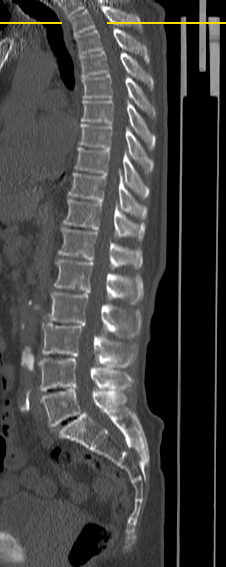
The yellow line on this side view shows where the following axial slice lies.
The line crosses the T3 vertebral body.
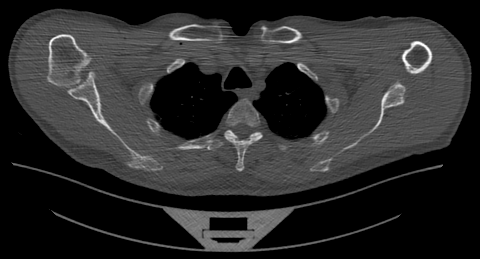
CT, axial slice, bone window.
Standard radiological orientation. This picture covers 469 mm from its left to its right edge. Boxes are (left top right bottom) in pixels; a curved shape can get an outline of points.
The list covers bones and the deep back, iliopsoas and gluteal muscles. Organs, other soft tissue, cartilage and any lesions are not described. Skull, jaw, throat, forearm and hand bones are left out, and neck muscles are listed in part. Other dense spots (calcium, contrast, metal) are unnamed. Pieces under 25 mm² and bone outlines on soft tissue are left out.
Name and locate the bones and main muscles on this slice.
T3 at (226 99 259 126) and outline 260,135 262,137 259,140 253,141 246,147 243,153 243,169 236,169 238,151 235,145 224,136 234,138 236,141 243,139 248,141 249,138. Part of T4: (207 139 222 149) and (224 130 235 137) and (250 133 260 137). Left rib 1 at (298 64 317 80). Left rib 2: (326 96 339 112). Left rib 3: (312 131 328 144). Left rib 4: (280 145 286 149). Right rib 1 at (167 59 185 72). Right rib 2: (139 84 152 104). The right rib 3 is at (147 119 159 132). Right rib 4 at (178 136 210 149). The left clavicle is at (261 26 302 43). Right clavicle: (168 24 222 43). The left humerus is at (401 40 432 74). The right humerus is at (46 34 91 88). The left scapula is at outline 395,81 400,82 405,87 406,92 404,97 404,101 399,105 392,106 388,108 384,112 382,119 378,126 373,131 364,136 355,145 347,148 339,153 337,153 331,160 329,166 326,170 323,171 321,170 312,170 311,168 316,163 335,155 343,148 355,142 364,134 367,133 375,125 380,113 381,99 389,87. Right scapula at outline 88,71 94,74 102,112 109,125 131,148 151,155 160,169 129,165 130,154 123,144 94,118 84,101 68,93 67,89 77,85. Left paraspinal muscles at (247 142 277 167). Right paraspinal muscles at (206 144 235 166).